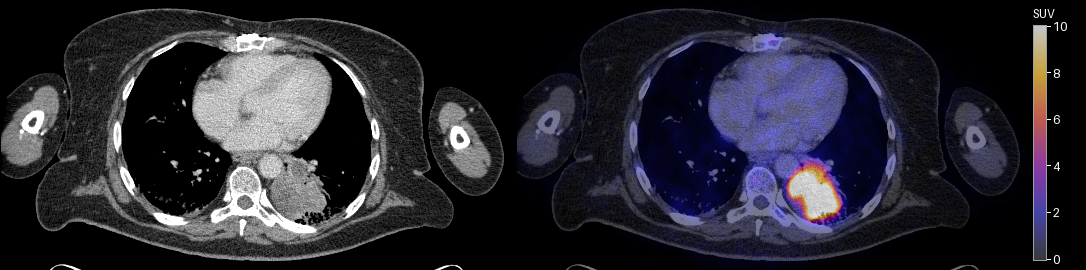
PET/CT with FDG, axial view; left: CT; right: fused PET/CT.
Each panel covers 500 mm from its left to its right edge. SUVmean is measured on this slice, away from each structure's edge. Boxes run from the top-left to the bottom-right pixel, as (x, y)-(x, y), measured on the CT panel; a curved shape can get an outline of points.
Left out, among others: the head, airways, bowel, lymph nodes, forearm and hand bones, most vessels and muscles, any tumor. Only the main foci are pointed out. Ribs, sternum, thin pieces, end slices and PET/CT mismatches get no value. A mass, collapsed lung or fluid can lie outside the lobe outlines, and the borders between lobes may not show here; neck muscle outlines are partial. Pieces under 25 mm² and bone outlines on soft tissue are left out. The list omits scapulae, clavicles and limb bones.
Thoracic level.
Left lower lobe, outline (288, 149) (303, 149) (317, 156) (350, 156) (370, 162) (356, 197) (342, 211) (325, 220) (332, 209) (326, 191) (329, 185) (319, 177) (317, 166) (304, 152) (290, 153) (285, 157), SUVmean about 0.6. Right lower lobe, (124, 136)-(231, 215), SUVmean about 0.8. Right middle lobe, (121, 42)-(222, 155), SUVmean about 0.4. Left upper lobe, (303, 55)-(371, 161), SUVmean about 0.6. Myocardium outline (297, 59) (314, 59) (325, 67) (330, 76) (330, 101) (319, 126) (308, 137) (291, 141) (289, 138) (308, 123) (317, 109) (321, 91) (317, 73) (303, 66) (292, 72) (274, 94) (251, 95) (277, 70): SUVmean about 1.3. Left atrium, (226, 113)-(287, 151), SUVmean about 1.4. The right atrium is at (192, 79)-(240, 137), SUVmean about 1.1. Left ventricle, (251, 67)-(320, 137), SUVmean about 1.3. Right ventricle, (218, 52)-(297, 98), SUVmean about 1.1. Aorta (258, 155)-(282, 178): SUVmean about 1.5. Left deep back muscles, (246, 218)-(287, 240), SUVmean about 0.6. The right deep back muscles are at (194, 216)-(237, 234), SUVmean about 0.5. The sternum is at (235, 34)-(266, 52). Vertebrae (parts of two levels) outline (238, 167) (248, 167) (256, 173) (260, 182) (257, 203) (268, 213) (273, 225) (247, 212) (232, 212) (212, 221) (212, 215) (232, 201) (229, 178) and (240, 219)-(245, 232): SUVmean about 1.7. The right ribs are at (152, 42)-(176, 57) and (123, 79)-(133, 100) and (114, 124)-(120, 152) and (121, 169)-(134, 195) and (224, 192)-(230, 202) and (157, 215)-(188, 223). Left ribs at (338, 62)-(365, 97) and (372, 121)-(377, 138) and (369, 156)-(379, 178) and outline (263, 192) (275, 213) (295, 224) (310, 227) (313, 231) (292, 231) (277, 223) (270, 213) (271, 210) (260, 201) and (345, 196)-(364, 218).
An area of increased uptake lies in the chest, left of the midline, next to the left lower lobe and a left rib, covering (269, 158)-(327, 222); peak over SUV 10, where the scale ends.